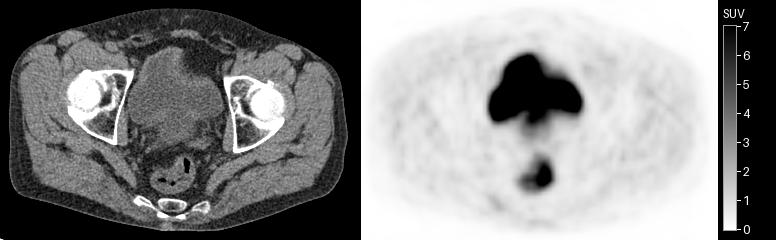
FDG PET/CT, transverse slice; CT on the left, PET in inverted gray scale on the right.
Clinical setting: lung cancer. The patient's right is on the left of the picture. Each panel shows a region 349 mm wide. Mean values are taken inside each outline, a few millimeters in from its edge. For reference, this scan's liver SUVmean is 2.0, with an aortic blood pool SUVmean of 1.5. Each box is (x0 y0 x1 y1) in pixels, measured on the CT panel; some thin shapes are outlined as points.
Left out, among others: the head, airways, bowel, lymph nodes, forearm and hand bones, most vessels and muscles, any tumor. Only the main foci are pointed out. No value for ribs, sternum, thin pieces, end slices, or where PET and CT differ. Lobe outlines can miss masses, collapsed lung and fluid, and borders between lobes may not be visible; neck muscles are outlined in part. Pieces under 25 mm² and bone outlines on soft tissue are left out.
Pelvis.
Structures:
Urinary bladder: (132 49 222 115); peak above SUV 7, the top of the scale
Left external iliac or femoral artery: (245 51 255 61)
Right external iliac or femoral artery: (105 42 117 50)
Left external iliac or femoral vein: (233 55 244 73)
Right external iliac or femoral vein: (115 51 126 65)
Left gluteus maximus: (215 151 324 214); SUVmean 0.9
Right gluteus maximus: (27 137 132 211); SUVmean 0.8
Left gluteus medius: (287 88 329 154) and (264 151 280 159); SUVmean 1.0
Right gluteus medius: (19 68 58 142); SUVmean 1.0
Left gluteus minimus: outline 304,78 311,80 311,101 304,121 289,141 264,150 262,148 295,114; SUVmean 1.0
Right gluteus minimus: outline 50,86 57,92 61,107 80,130 65,127 51,113 47,101; SUVmean 1.0
Left iliopsoas: (242 51 289 77); SUVmean 0.8
Right iliopsoas: (70 38 112 67); SUVmean 0.9
Left ilium and acetabulum: (224 75 283 153); SUVmean 0.7
Right ilium and acetabulum: (68 69 134 144); SUVmean 0.7
Sacrum: (135 195 187 218) and (191 202 209 211); SUVmean 0.7
Left femur: (248 87 286 119); SUVmean 0.5
Right femur: (65 77 102 109); SUVmean 0.5
On PET there is increased uptake at (127 53 221 129), in or next to the urinary bladder (peak above SUV 7, the top of the scale).
There is also increased uptake at (160 159 192 189) (peak above SUV 7, the top of the scale).